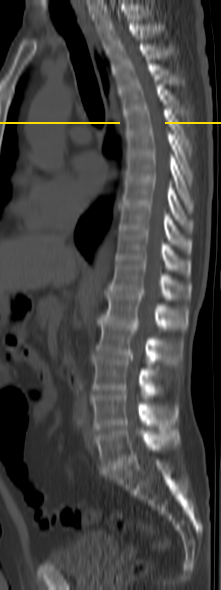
The yellow line on this side view shows where the following axial slice lies.
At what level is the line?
The slice is at T6.
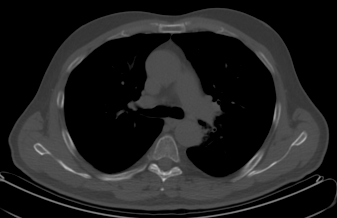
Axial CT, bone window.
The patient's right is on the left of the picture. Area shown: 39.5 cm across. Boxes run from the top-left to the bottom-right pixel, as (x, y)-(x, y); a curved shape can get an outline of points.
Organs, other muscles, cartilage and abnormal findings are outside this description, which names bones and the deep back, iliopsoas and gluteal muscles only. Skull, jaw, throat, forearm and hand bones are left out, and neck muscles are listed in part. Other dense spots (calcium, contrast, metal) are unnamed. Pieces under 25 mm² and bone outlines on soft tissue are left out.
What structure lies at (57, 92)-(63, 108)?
Right 5th rib.
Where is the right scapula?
Outline (36, 143) (41, 144) (74, 171) (85, 173) (89, 177) (84, 177) (66, 169) (49, 154) (38, 153) (34, 148).
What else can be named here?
Left 4th rib: (258, 52)-(273, 72)
Left 5th rib: (273, 104)-(280, 126)
Left scapula: outline (302, 132) (306, 134) (305, 139) (300, 144) (293, 145) (280, 160) (261, 172) (247, 175) (252, 170) (263, 169) (280, 159)
Right 6th rib: (62, 131)-(75, 154)
Right deep back muscles: (127, 174)-(159, 192)
T6 vertebra: (153, 136)-(178, 161) and (148, 166)-(181, 180)
Right 4th rib: (67, 57)-(82, 71)
Left deep back muscles: (167, 177)-(198, 193)
Right 3rd rib: (110, 34)-(120, 38)
Right 7th rib: outline (145, 163) (146, 165) (143, 169) (128, 178) (118, 180) (100, 178) (103, 175) (117, 175) (128, 172)
Sternum: (159, 23)-(184, 32)
Left 6th rib: outline (260, 151) (262, 155) (257, 163) (245, 175) (232, 181) (240, 175) (242, 169)